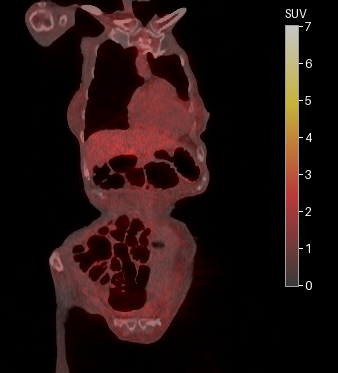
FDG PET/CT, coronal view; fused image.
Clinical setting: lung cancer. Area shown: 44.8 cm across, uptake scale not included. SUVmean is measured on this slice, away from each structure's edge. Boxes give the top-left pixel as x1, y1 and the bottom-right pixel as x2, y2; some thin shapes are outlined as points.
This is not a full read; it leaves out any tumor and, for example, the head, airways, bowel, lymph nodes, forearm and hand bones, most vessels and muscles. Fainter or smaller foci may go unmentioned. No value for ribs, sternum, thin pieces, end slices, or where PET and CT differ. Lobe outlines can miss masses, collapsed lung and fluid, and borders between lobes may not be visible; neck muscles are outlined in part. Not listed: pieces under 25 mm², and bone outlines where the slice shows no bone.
The plane lies in the front part of the trunk.
Anatomy and uptake:
- Liver: x1=86 y1=129 x2=178 y2=166; mean SUV 1.9
- Lower lobe of the right lung: x1=84 y1=135 x2=87 y2=138
- Middle lobe of the right lung: x1=84 y1=81 x2=139 y2=134; mean SUV 0.3, well below the liver
- Upper lobe of the left lung: x1=148 y1=54 x2=187 y2=98; mean SUV 0.4, well below the liver
- Upper lobe of the right lung: x1=95 y1=41 x2=141 y2=83; mean SUV 0.3, well below the liver
- Stomach with its contents: outline 175,148 183,148 188,152 193,164 198,169 195,179 188,179 182,173 191,168 191,161 186,158 184,153 177,151 169,155 165,151 158,151 154,155 157,150 173,152 and x1=134 y1=157 x2=145 y2=164; mean SUV 0.3, well below the liver
- Heart muscle: x1=172 y1=107 x2=190 y2=130
- Right atrium: x1=127 y1=90 x2=140 y2=113; mean SUV 1.4, below the liver
- Left ventricle: x1=181 y1=120 x2=185 y2=126
- Right ventricle: x1=134 y1=79 x2=179 y2=134; mean SUV 1.4, below the liver
- Aorta: x1=136 y1=58 x2=147 y2=78
- Left pubic bone near the pubic tubercle: x1=139 y1=319 x2=159 y2=329
- Right pubic bone near the pubic tubercle: x1=113 y1=319 x2=135 y2=331; mean SUV 1.0
- Right iliac bone: x1=50 y1=253 x2=61 y2=271; mean SUV 1.0
- Left clavicle: x1=150 y1=7 x2=184 y2=33; mean SUV 1.0
- Right clavicle: x1=114 y1=19 x2=137 y2=31 and x1=83 y1=4 x2=99 y2=14; mean SUV 1.1
- Right humerus: x1=29 y1=7 x2=52 y2=31; mean SUV 0.8
- Right scapula: x1=59 y1=15 x2=66 y2=23 and x1=39 y1=2 x2=44 y2=6
- Sternum: x1=127 y1=28 x2=160 y2=55
- Right ribs: x1=94 y1=47 x2=98 y2=53 and x1=90 y1=69 x2=94 y2=78 and x1=84 y1=92 x2=87 y2=98 and x1=83 y1=111 x2=84 y2=119 and x1=81 y1=131 x2=83 y2=140 and x1=84 y1=165 x2=88 y2=175
- Left ribs: x1=179 y1=56 x2=184 y2=65 and x1=187 y1=82 x2=190 y2=89 and x1=189 y1=103 x2=192 y2=110